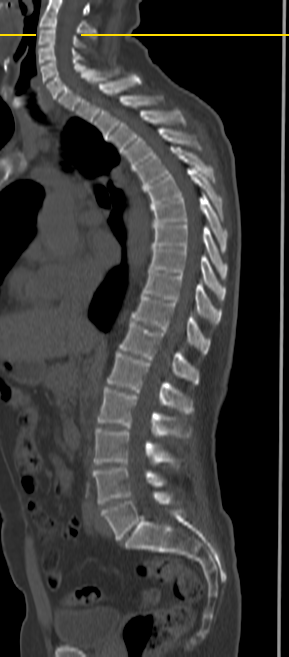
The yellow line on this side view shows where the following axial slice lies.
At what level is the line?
The slice is at C3.
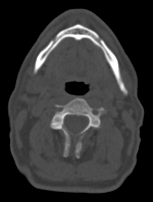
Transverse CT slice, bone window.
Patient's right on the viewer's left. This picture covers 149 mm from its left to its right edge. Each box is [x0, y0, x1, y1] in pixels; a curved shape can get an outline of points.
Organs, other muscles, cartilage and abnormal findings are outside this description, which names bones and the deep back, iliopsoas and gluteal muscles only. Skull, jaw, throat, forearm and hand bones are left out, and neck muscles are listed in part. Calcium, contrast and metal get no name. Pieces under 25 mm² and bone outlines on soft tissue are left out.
The part of C2 is at [59, 128, 69, 157] and [75, 136, 81, 157]. C3 at [50, 98, 105, 130].